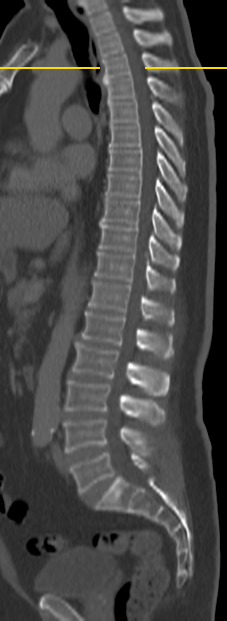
Sagittal CT along the spine; the yellow line, broken over the vertebra, marks the level of the next picture.
The slice is at T3.
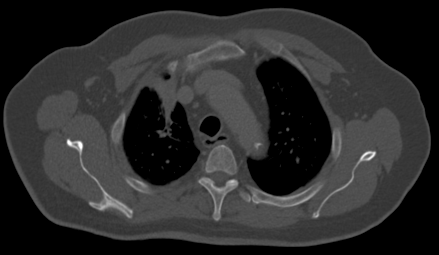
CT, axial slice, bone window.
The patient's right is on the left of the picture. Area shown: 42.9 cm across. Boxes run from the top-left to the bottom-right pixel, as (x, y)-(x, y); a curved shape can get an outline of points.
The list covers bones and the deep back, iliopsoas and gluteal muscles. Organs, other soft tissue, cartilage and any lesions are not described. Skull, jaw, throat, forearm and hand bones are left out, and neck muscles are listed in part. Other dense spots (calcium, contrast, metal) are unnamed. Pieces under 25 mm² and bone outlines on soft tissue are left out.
[{"structure": "T3 vertebra", "location": "(206, 144)-(236, 174) and outline (200, 178) (208, 178) (217, 188) (222, 188) (226, 183) (237, 183) (233, 190) (223, 195) (219, 219) (212, 216) (215, 210) (214, 198) (208, 189) (198, 182)"}, {"structure": "part of T4", "location": "(240, 192)-(250, 200)"}, {"structure": "left 2nd rib", "location": "(277, 52)-(310, 80)"}, {"structure": "left 3rd rib", "location": "(332, 129)-(340, 159)"}, {"structure": "left 4th rib", "location": "outline (318, 183) (322, 185) (308, 199) (288, 207) (256, 202) (249, 188) (274, 197) (290, 197)"}, {"structure": "right 2nd rib", "location": "(112, 112)-(123, 142)"}, {"structure": "right 3rd rib", "location": "(126, 177)-(150, 193)"}, {"structure": "sternum", "location": "(192, 40)-(243, 64)"}, {"structure": "left scapula", "location": "outline (368, 150) (374, 151) (375, 155) (367, 161) (362, 161) (355, 168) (351, 182) (332, 194) (321, 206) (318, 215) (314, 217) (313, 213) (323, 200) (350, 179) (355, 164) (360, 156)"}, {"structure": "right scapula", "location": "outline (67, 139) (81, 141) (83, 165) (110, 195) (132, 210) (130, 217) (116, 209) (98, 209) (89, 203) (101, 199) (101, 190) (82, 168) (78, 152) (66, 143)"}, {"structure": "left deep back muscles", "location": "(224, 194)-(253, 217)"}, {"structure": "right deep back muscles", "location": "(180, 189)-(211, 214)"}]